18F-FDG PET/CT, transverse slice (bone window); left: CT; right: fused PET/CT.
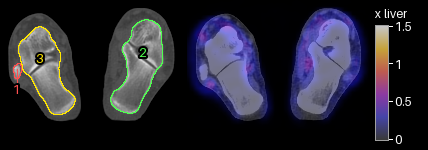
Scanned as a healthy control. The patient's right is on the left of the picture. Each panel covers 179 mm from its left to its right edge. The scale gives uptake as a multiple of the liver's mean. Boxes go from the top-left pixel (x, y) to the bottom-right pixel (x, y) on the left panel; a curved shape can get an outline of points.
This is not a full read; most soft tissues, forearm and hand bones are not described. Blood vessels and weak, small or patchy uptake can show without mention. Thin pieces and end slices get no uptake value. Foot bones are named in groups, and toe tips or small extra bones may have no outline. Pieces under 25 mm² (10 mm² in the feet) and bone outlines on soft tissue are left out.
Ankle or foot level.
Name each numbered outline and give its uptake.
1: right fibula
2: left tarsal bones, mean uptake 0.1 times the liver's
3: right tarsal bones, mean uptake 0.1 times the liver's